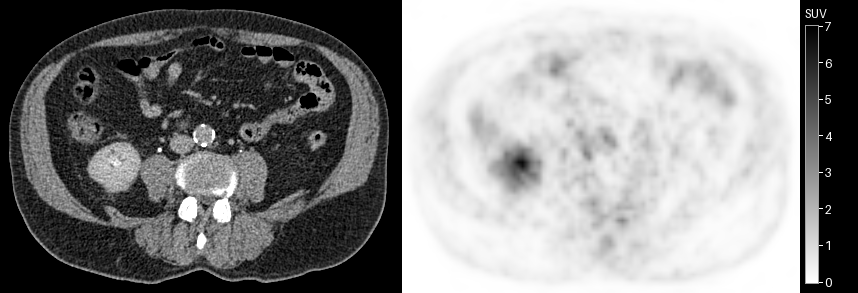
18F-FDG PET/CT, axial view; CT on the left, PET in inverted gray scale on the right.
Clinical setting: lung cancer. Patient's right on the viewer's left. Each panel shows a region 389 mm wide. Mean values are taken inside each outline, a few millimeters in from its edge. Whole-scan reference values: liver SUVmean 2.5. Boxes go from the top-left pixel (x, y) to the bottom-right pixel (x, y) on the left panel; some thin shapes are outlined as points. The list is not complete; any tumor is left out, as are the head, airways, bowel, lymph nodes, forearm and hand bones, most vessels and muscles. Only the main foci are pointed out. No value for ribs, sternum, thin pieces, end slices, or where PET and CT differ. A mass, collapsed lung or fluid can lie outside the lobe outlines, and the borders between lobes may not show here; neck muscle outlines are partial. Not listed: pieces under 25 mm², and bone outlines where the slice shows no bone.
Abdominal level.
[{"structure": "right kidney", "location": "(88, 142) to (139, 191)", "uptake": "SUVmean 3.7, above the liver"}, {"structure": "aorta", "location": "(192, 125) to (215, 145)", "uptake": "SUVmean 2.3, similar to the liver"}, {"structure": "inferior vena cava", "location": "(169, 134) to (193, 153)", "uptake": "SUVmean 2.1, below the liver"}, {"structure": "left deep back muscles", "location": "(209, 215) to (270, 264)", "uptake": "SUVmean 0.9"}, {"structure": "right deep back muscles", "location": "(137, 217) to (196, 261)", "uptake": "SUVmean 0.8"}, {"structure": "left psoas", "location": "(236, 152) to (265, 199)", "uptake": "SUVmean 1.0"}, {"structure": "right psoas", "location": "(142, 155) to (175, 199)", "uptake": "SUVmean 1.0"}, {"structure": "vertebrae (parts of two levels)", "location": "(176, 169) to (182, 185) and outline (234, 172) (235, 187) (225, 197) (230, 208) (230, 219) (223, 221) (223, 209) (217, 207) (216, 203) (228, 194) (226, 188) (231, 182) and (212, 189) to (224, 194) and (179, 197) to (195, 219) and (188, 205) to (196, 221) and (214, 208) to (222, 219) and (197, 234) to (204, 247)"}]
On PET there is increased uptake at (106, 152) to (128, 179), in or next to the right kidney (peak SUV 6.7 in this picture).